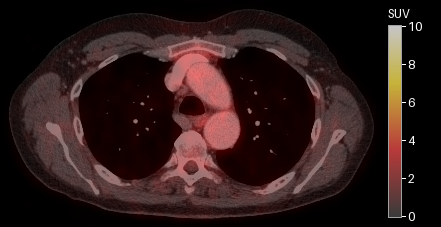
FDG PET/CT, axial view; PET fused with CT.
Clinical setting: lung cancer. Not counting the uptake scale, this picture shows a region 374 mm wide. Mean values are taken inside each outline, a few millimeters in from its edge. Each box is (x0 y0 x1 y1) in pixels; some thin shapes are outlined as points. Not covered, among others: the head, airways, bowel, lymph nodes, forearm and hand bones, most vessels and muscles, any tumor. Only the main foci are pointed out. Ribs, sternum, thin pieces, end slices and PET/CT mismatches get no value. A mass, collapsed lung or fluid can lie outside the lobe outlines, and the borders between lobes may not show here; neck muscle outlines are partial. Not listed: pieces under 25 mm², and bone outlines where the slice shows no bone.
Chest.
[{"structure": "left lower lobe", "location": "(217 153 276 184)"}, {"structure": "left upper lobe", "location": "(218 48 314 176)", "uptake": "SUVmean about 0.5"}, {"structure": "right upper lobe", "location": "(80 54 180 178)", "uptake": "SUVmean about 0.5"}, {"structure": "aorta", "location": "(187 63 229 107) and (204 111 239 148)", "uptake": "SUVmean about 2.5"}, {"structure": "left deep back muscles", "location": "(195 180 226 198)", "uptake": "SUVmean about 0.9"}, {"structure": "right deep back muscles", "location": "(152 179 185 196)", "uptake": "SUVmean about 1.0"}, {"structure": "left scapula", "location": "outline 338,129 343,130 344,134 330,147 320,166 295,192 295,188 307,177 325,153 333,132"}, {"structure": "right scapula", "location": "outline 48,122 59,126 72,162 79,172 90,180 98,191 97,193 69,162 62,144 47,128"}, {"structure": "sternum", "location": "(168 39 225 56)"}, {"structure": "vertebrae (parts of two levels)", "location": "outline 189,132 199,135 205,144 203,169 216,174 220,181 201,176 193,184 188,184 179,175 161,178 167,171 177,169 175,142 and (186 188 192 193)", "uptake": "SUVmean about 2.1"}, {"structure": "right ribs", "location": "(100 54 117 67) and (70 79 82 98) and (73 117 82 144) and (164 155 175 167) and (93 165 128 185)"}, {"structure": "left ribs", "location": "(266 48 285 59) and (306 74 319 96) and (312 119 320 145) and (207 156 218 169) and (255 171 294 193)"}]